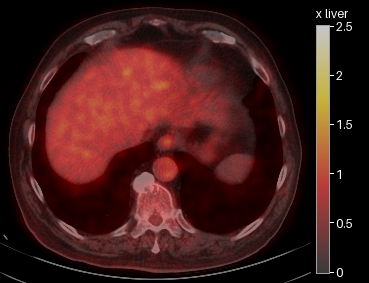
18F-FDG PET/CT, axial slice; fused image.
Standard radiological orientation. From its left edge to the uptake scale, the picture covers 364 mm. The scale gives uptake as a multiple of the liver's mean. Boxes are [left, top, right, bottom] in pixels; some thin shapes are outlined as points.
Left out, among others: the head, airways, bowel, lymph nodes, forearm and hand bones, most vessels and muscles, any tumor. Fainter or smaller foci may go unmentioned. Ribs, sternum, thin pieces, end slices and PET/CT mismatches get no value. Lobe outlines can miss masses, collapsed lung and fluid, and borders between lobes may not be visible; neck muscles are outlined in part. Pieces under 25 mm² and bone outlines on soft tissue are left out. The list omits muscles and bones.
Lower chest and upper abdomen.
Liver [47, 49, 172, 177]: here 0.9 times the whole liver's mean. The left lower lobe is at [174, 108, 281, 231], mean uptake 0.2 times the liver's. Right lower lobe, outline 52,87 55,89 46,105 42,123 42,149 46,163 56,177 72,186 89,186 105,175 116,156 122,152 145,143 149,143 153,149 153,157 136,164 131,170 128,176 126,213 117,226 110,230 91,232 65,222 47,203 34,175 33,147 38,105 46,88 49,90, mean uptake 0.3 times the liver's. Right middle lobe at outline 75,55 80,55 80,59 68,75 57,87 52,86 49,89 47,86 52,78. Left upper lobe at [248, 78, 273, 109]. Spleen at [218, 154, 249, 178]. Stomach: [204, 106, 226, 127] and [198, 145, 212, 158] and [213, 137, 218, 142]. Right ventricle: [172, 67, 214, 87]. The aorta is at [152, 158, 177, 181], mean uptake 0.9 times the liver's. The inferior vena cava is at [114, 118, 147, 146], mean uptake 0.8 times the liver's.